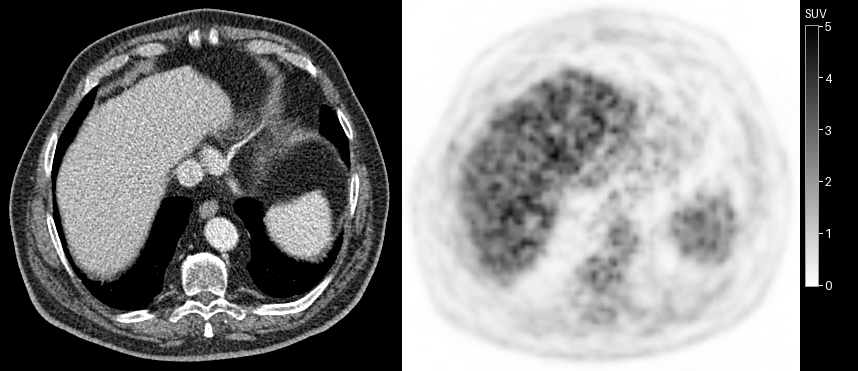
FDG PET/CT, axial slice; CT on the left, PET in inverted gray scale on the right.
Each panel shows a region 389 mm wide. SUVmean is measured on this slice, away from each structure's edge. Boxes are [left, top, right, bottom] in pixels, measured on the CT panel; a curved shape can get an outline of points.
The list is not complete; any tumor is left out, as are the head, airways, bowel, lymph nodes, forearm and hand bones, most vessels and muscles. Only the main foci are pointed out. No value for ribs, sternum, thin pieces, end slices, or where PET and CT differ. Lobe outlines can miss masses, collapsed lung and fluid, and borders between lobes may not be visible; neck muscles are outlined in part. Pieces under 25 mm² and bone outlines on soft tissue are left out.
Lower chest and upper abdomen.
Liver [56, 66, 232, 276]: mean SUV 2.9. Lower lobe of the left lung, outline 244,199 258,203 264,232 282,253 293,259 321,262 341,234 340,247 332,264 310,289 281,299 270,298 257,290 247,269 253,255 250,233 234,210 236,203 and [342, 153, 349, 162], mean SUV 0.6. Lower lobe of the right lung outline 170,197 189,200 190,210 164,268 161,289 139,309 108,306 91,293 74,270 57,232 54,213 58,214 59,227 76,270 104,287 124,276 136,264 147,244 160,205 and [53, 140, 70, 181]: mean SUV 0.5. The middle lobe of the right lung is at outline 93,89 95,96 92,104 76,126 72,139 59,142 80,103. The upper lobe of the left lung is at [321, 106, 347, 153]. The spleen is at [267, 191, 330, 256], mean SUV 2.2. Aorta, [205, 217, 238, 250], mean SUV 2.0. IVC [176, 160, 204, 185]: mean SUV 1.8. Left paraspinal muscles [214, 316, 267, 333]: mean SUV 0.9. Right paraspinal muscles, [144, 317, 201, 338], mean SUV 1.1. The vertebrae (parts of two levels) are at [171, 255, 243, 321] and [205, 324, 211, 337], mean SUV 2.0. Right ribs at [45, 136, 56, 175] and [48, 217, 70, 273] and [119, 310, 152, 321]. Left ribs at [310, 65, 315, 75] and [339, 113, 352, 139] and [350, 177, 358, 215] and outline 328,279 326,286 304,309 287,313 253,312 253,309 262,305 284,305 303,299.